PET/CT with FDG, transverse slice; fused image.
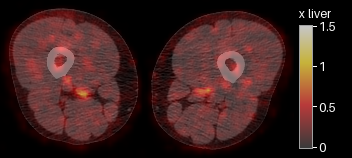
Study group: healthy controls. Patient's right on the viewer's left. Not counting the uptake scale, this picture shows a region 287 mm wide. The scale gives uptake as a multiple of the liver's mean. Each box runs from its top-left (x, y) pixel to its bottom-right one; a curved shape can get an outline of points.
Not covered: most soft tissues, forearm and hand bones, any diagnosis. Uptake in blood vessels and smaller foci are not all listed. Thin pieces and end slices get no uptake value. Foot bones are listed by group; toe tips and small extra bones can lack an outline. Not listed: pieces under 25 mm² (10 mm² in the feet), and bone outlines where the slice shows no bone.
Thigh level.
[{"structure": "left femur", "location": "(217, 50) to (244, 82)", "uptake": "mean uptake 0.2 times the liver's"}, {"structure": "right femur", "location": "(47, 46) to (74, 78)", "uptake": "mean uptake 0.3 times the liver's"}]